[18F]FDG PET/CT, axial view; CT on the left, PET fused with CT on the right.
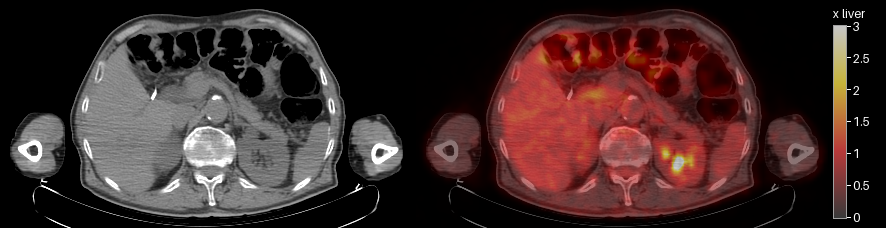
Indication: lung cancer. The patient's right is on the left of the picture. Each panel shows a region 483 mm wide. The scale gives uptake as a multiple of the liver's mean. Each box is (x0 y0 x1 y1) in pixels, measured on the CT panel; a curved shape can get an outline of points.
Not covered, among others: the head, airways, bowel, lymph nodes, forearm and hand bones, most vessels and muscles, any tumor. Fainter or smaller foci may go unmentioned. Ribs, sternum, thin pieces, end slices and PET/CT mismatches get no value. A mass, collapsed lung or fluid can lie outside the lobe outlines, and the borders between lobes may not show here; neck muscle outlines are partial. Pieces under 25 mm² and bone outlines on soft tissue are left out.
The slice passes through the abdomen.
Left adrenal gland: (235 116 248 129). Gallbladder: (133 67 141 76). Left kidney (238 136 289 184): mean uptake 1.2 times the liver's. The liver is at (87 44 176 192), here 1.0 times the whole liver's mean. Pancreas outline 197,71 222,76 229,88 239,91 249,100 261,115 262,121 281,127 286,135 285,142 250,125 238,114 232,94 216,82 210,80 191,88 188,93 183,92 186,77: mean uptake 0.7 times the liver's. The spleen is at (292 122 328 181), mean uptake 0.8 times the liver's. The stomach is at (265 75 272 88). Aorta (205 98 227 123): mean uptake 0.8 times the liver's. Inferior vena cava, (171 103 194 128), mean uptake 0.9 times the liver's. The portal and splenic vein is at outline 210,81 228,91 231,94 232,102 220,88 212,84 199,96 187,96 191,89. Left deep back muscles, (216 184 274 207), mean uptake 0.4 times the liver's. Right deep back muscles (150 185 205 206): mean uptake 0.4 times the liver's. Left humerus (368 141 397 163): mean uptake 0.2 times the liver's. The right humerus is at (18 140 41 161), mean uptake 0.2 times the liver's. The vertebrae (parts of two levels) are at (192 127 230 147) and (190 156 231 166) and outline 220,175 221,181 216,183 212,189 214,203 209,204 207,187 203,183 198,182 197,176 211,180. Right ribs at (95 64 102 82) and (82 98 87 111) and (84 138 91 158) and (105 178 118 189) and (162 179 180 192). Left ribs at (320 69 326 84) and (329 99 334 113) and (326 140 333 157) and (293 178 309 190) and (239 178 256 188).
On PET there is increased uptake at (247 150 252 156) and (256 155 273 171), in or next to the left kidney (brightest of these: peak over 3 x liver, where the scale ends).